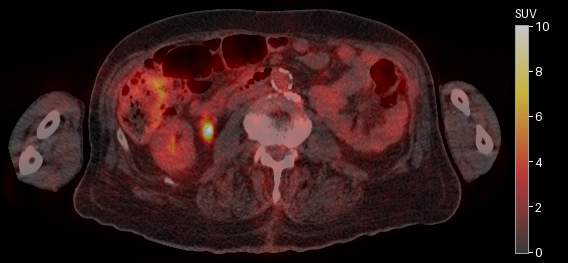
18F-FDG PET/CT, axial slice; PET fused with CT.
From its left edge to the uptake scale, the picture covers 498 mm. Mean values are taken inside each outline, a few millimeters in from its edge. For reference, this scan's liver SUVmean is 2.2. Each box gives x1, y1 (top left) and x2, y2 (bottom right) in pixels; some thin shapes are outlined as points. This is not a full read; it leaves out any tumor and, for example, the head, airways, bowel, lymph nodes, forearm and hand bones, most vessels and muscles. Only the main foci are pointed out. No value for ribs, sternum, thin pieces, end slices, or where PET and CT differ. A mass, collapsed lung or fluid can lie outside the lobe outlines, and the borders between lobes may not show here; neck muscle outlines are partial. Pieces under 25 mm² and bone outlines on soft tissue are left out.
The slice passes through the abdomen.
On this slice:
Right kidney: x1=152 y1=119 x2=194 y2=170; mean SUV 2.8, above the liver
Aorta: x1=271 y1=70 x2=291 y2=90; mean SUV 2.6, above the liver
IVC: x1=251 y1=85 x2=267 y2=95
Left paraspinal muscles: x1=283 y1=170 x2=354 y2=220; mean SUV 0.9
Right paraspinal muscles: x1=200 y1=170 x2=271 y2=218; mean SUV 1.0
Left psoas muscle: x1=309 y1=121 x2=337 y2=155; mean SUV 0.7
Right psoas muscle: x1=214 y1=114 x2=240 y2=161; mean SUV 0.7
Vertebrae (parts of two levels): x1=249 y1=118 x2=310 y2=146 and x1=255 y1=147 x2=263 y2=161 and outline 263,154 267,154 275,162 289,156 293,159 291,166 283,167 280,171 277,185 279,197 276,201 272,195 275,187 274,170 261,161; mean SUV 1.4
Right ribs: x1=117 y1=135 x2=126 y2=147 and x1=164 y1=179 x2=173 y2=183
Increased uptake in or close to the right kidney lies at x1=167 y1=137 x2=176 y2=153; SUV up to 5.2 here.
There is increased uptake at x1=146 y1=76 x2=166 y2=125 and x1=200 y1=115 x2=213 y2=141 (highest among them: peak above the display maximum of SUV 10).